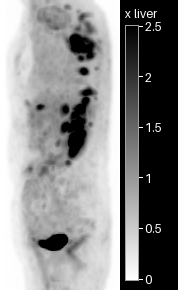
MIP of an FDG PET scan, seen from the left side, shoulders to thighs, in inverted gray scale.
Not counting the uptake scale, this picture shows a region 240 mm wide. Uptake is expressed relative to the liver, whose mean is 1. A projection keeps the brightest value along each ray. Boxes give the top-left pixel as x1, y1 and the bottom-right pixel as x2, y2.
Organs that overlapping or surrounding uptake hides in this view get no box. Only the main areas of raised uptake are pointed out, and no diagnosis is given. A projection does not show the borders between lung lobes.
Visible uptake, head to foot:
- Urinary bladder: x1=30 y1=234 x2=68 y2=250; peak above 2.5 times the liver's mean, the top of the scale
- Kidney region: x1=60 y1=99 x2=91 y2=163; peak above 2.5 times the liver's mean, the top of the scale
A focus of increased uptake lies at the level of the chest, at x1=68 y1=33 x2=85 y2=54; peak above 2.5 times the liver's mean, the top of the scale. Focal uptake at the level of the chest, at x1=78 y1=67 x2=88 y2=75: peak above 2.5 times the liver's mean, the top of the scale. Increased uptake at the level of the chest covers x1=81 y1=22 x2=95 y2=60 (peak above 2.5 times the liver's mean, the top of the scale). Focal uptake at the level of the lower chest or upper abdomen, at x1=80 y1=87 x2=92 y2=96: peak above 2.5 times the liver's mean, the top of the scale. There is a focus of increased uptake at the level of the chest (peak above 2.5 times the liver's mean, the top of the scale), at x1=76 y1=54 x2=84 y2=60. Focal uptake at the level of the abdomen, at x1=71 y1=107 x2=75 y2=110: peak above 2.5 times the liver's mean, the top of the scale. At the edge of a vertebra, degenerative change or muscle can take up FDG; infection, inflammation or a tumor can look the same.
Further areas of uptake project over the abdomen or pelvis at x1=60 y1=104 x2=69 y2=115, x1=60 y1=122 x2=69 y2=133, x1=69 y1=110 x2=85 y2=120 and x1=36 y1=104 x2=44 y2=109; brightest of these: peak above 2.5 times the liver's mean, the top of the scale.